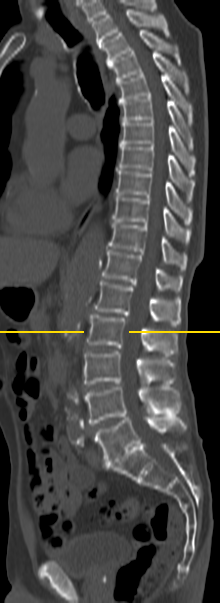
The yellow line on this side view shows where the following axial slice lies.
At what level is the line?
The slice is at L2.
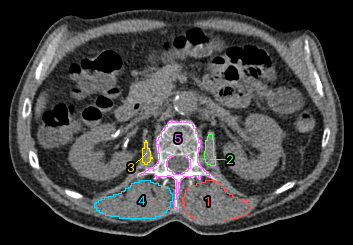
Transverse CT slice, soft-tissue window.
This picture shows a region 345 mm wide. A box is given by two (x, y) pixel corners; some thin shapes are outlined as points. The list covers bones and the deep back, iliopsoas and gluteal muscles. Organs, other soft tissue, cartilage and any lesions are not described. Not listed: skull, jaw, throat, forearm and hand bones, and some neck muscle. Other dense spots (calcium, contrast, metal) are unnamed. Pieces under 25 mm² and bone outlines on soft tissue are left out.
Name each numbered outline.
1: left deep back muscles
2: left psoas
3: right psoas
4: right deep back muscles
5: L2 vertebra
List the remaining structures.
Left 10th rib: (316, 77)-(321, 93)
Left 11th rib: (322, 128)-(329, 145)
Left 12th rib: (278, 182)-(294, 192)
Right 10th rib: (24, 99)-(30, 116)
Right 11th rib: (30, 151)-(38, 167)
Right 12th rib: (65, 190)-(80, 196)